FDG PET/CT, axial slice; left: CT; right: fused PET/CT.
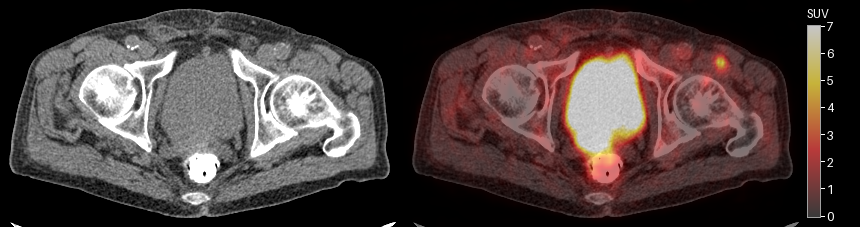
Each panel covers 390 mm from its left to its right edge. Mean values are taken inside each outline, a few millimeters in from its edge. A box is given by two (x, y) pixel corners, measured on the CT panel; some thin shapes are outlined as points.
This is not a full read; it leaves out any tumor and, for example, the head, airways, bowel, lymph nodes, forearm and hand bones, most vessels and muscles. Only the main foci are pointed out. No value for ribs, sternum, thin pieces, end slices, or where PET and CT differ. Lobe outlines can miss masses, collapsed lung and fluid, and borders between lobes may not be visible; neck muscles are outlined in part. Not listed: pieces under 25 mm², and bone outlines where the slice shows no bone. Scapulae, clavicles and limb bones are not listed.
Pelvis.
Left iliac or femoral artery: (275, 43)-(289, 58). The right iliac or femoral artery is at (125, 36)-(138, 49). The left iliac or femoral vein is at (256, 45)-(275, 64), SUVmean about 1.1. Right iliac or femoral vein at (138, 40)-(154, 56). Left gluteus maximus outline (364, 148) (369, 148) (372, 156) (363, 166) (301, 179) (234, 199) (222, 198) (222, 190) (228, 184) (256, 171) (313, 157) (343, 160): SUVmean about 0.5. Right gluteus maximus outline (34, 136) (65, 147) (87, 148) (141, 168) (163, 179) (169, 185) (170, 196) (158, 198) (98, 176) (67, 172) (41, 163) (30, 152): SUVmean about 0.5. Right gluteus medius, (34, 82)-(66, 136), SUVmean about 1.0. Right gluteus minimus: (58, 77)-(77, 122). Left iliopsoas, (288, 51)-(324, 75), SUVmean about 0.9 away from the focus. The right iliopsoas is at (84, 37)-(129, 59), SUVmean about 0.9. Left hip bone, outline (228, 48) (235, 48) (251, 63) (278, 76) (264, 93) (264, 110) (270, 111) (297, 133) (261, 155) (250, 155) (255, 139) (255, 91) (231, 67), SUVmean about 1.3. Right hip bone outline (175, 50) (177, 55) (169, 72) (156, 79) (152, 87) (146, 122) (150, 150) (145, 150) (132, 139) (108, 129) (101, 119) (123, 113) (128, 108) (134, 110) (141, 102) (141, 80) (128, 75) (122, 69) (125, 65) (163, 59): SUVmean about 1.2. Coccyx or lowest sacrum at (187, 193)-(206, 204).
A focus of increased uptake lies in the left iliopsoas, at (314, 59)-(321, 66); peak SUV 5.3 in this picture.
There is increased uptake at (163, 54)-(242, 162) (peak over SUV 7, where the scale ends).